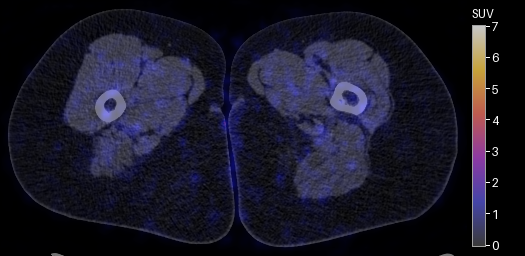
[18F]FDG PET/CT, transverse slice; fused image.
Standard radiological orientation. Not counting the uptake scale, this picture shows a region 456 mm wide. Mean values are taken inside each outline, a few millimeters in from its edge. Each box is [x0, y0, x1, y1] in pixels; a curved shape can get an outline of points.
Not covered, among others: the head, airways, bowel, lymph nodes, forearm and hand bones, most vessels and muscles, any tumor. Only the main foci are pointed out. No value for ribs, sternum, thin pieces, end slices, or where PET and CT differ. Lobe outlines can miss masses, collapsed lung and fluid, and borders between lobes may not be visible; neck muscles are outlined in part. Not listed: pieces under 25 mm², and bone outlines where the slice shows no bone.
Upper thighs.
[{"structure": "left gluteus maximus", "location": "[304, 124, 363, 193]", "uptake": "SUVmean 0.5"}, {"structure": "right gluteus maximus", "location": "[96, 138, 129, 171]", "uptake": "SUVmean 0.6"}, {"structure": "left femur", "location": "[330, 82, 366, 114]", "uptake": "SUVmean 0.8"}, {"structure": "right femur", "location": "[95, 89, 125, 122]", "uptake": "SUVmean 0.7"}]